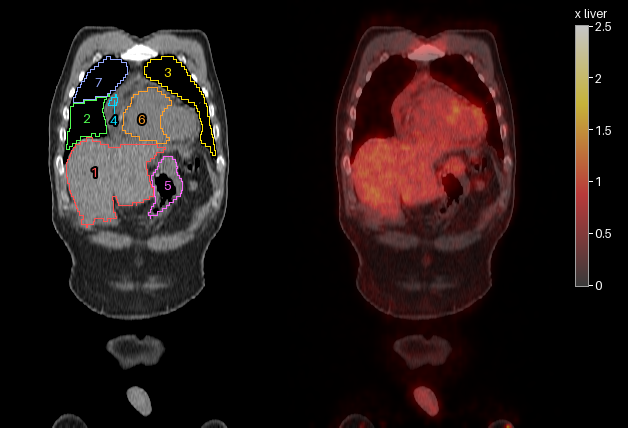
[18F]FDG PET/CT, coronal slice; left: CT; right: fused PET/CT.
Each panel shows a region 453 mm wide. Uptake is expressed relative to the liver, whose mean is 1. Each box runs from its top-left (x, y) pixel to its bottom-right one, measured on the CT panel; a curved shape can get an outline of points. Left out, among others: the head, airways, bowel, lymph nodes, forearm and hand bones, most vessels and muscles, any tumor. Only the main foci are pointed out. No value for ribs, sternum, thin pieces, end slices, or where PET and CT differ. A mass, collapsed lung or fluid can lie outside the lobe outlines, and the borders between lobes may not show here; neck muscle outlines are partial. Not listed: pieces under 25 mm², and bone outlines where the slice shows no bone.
The plane lies in the front part of the trunk.
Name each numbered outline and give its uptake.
1: liver, mean uptake on this slice 0.9 times the whole liver's mean
2: right middle lobe, mean uptake 0.2 times the liver's
3: left upper lobe, mean uptake 0.3 times the liver's
4: right atrium
5: stomach, mean uptake 0.5 times the liver's
6: right ventricle, mean uptake 0.8 times the liver's
7: right upper lobe, mean uptake 0.2 times the liver's
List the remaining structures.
Myocardium: (161, 106) to (197, 140)
Left ventricle: (169, 112) to (192, 136); mean uptake 0.8 times the liver's
Sternum: (122, 44) to (155, 61)
Right ribs: (93, 53) to (100, 61) and (79, 72) to (83, 80) and (70, 87) to (74, 96) and (64, 109) to (68, 118) and (60, 128) to (65, 140) and (56, 156) to (63, 171)
Left ribs: (178, 56) to (184, 61) and (191, 75) to (195, 80) and (202, 87) to (207, 96) and (209, 106) to (212, 115) and (213, 125) to (218, 140) and (217, 156) to (223, 161)